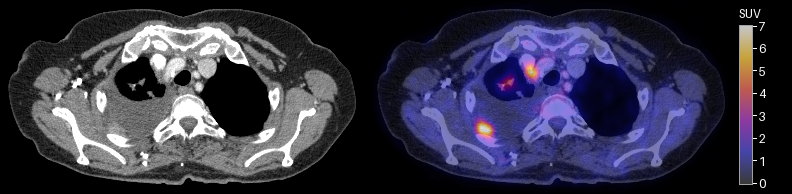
FDG PET/CT, axial slice; CT on the left, PET fused with CT on the right.
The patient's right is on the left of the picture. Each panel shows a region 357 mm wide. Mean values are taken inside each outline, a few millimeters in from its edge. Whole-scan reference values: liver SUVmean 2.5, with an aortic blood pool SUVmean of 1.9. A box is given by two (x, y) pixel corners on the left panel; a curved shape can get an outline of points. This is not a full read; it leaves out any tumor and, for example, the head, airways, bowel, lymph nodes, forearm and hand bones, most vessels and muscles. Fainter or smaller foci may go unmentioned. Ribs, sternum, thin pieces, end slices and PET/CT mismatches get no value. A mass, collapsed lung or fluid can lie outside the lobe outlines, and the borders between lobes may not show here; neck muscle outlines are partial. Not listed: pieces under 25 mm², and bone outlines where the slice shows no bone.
Level of the thoracic inlet.
The left upper lobe is at (203, 59)-(268, 135), SUVmean about 0.5, well below the liver. The right upper lobe is at (116, 58)-(163, 101). Left deep back muscles (195, 138)-(223, 160): SUVmean about 0.8. Right deep back muscles (155, 138)-(185, 160): SUVmean about 0.9. The left clavicle is at (200, 42)-(220, 54). The right clavicle is at (151, 40)-(167, 49). Left scapula: outline (312, 108) (314, 113) (301, 121) (298, 134) (289, 149) (290, 165) (282, 164) (283, 154) (279, 150) (268, 151) (248, 163) (257, 153) (273, 149) (275, 146) (279, 148) (287, 143) (296, 130) (300, 112). Right scapula outline (57, 106) (72, 113) (86, 137) (114, 150) (123, 162) (97, 146) (86, 145) (83, 152) (88, 163) (80, 163) (69, 124) (53, 113): SUVmean about 1.0. Sternum at (155, 26)-(210, 49). Vertebrae (parts of two levels): (172, 95)-(205, 117) and (193, 118)-(220, 137) and (156, 119)-(182, 141). The right ribs are at (121, 33)-(142, 61) and (98, 93)-(106, 111) and (153, 116)-(170, 137) and (109, 135)-(129, 146). Left ribs: (224, 36)-(248, 66) and (269, 89)-(277, 109) and (204, 111)-(215, 123) and (253, 130)-(272, 143).
A focus of increased uptake lies in the lower neck or upper chest, right of the midline, next to a right rib, at (107, 120)-(123, 136); peak over SUV 7, where the scale ends. There is a focus of increased uptake in the lower neck or upper chest, right of the midline, next to the right upper lobe (peak over SUV 7, where the scale ends), at (156, 63)-(168, 78).